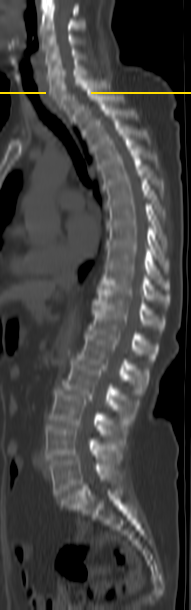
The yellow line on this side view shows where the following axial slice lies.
The line crosses the C7 vertebral body.
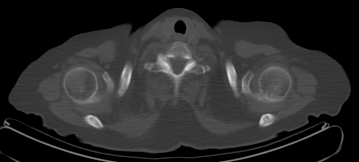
Axial CT, bone window.
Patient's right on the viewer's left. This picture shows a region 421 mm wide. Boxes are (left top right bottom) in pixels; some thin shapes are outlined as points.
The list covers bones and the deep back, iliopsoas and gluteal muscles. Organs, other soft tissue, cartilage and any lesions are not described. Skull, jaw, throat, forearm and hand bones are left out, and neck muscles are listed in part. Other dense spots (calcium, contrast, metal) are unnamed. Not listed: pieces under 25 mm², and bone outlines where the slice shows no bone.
Part of C6: (174 42 185 46). C7 vertebra: (157 45 191 60) and (172 74 180 85). Part of T1 at (149 61 172 75) and (180 62 204 77). Left 1st rib at (202 65 210 70). Right 1st rib: (144 63 152 68). The left clavicle is at (227 65 241 97). Right clavicle: (113 67 130 97). The left humerus is at (258 66 290 104). Right humerus: (64 67 97 105). Left scapula at (240 75 262 102) and (260 112 276 125). The right scapula is at outline 104,74 108,76 113,84 114,92 111,96 105,97 97,103 93,103 98,93 104,94 108,90 108,85 103,77 and (84 114 101 127). The left deep back muscles are at (181 79 198 101). Right deep back muscles at (151 76 170 101).